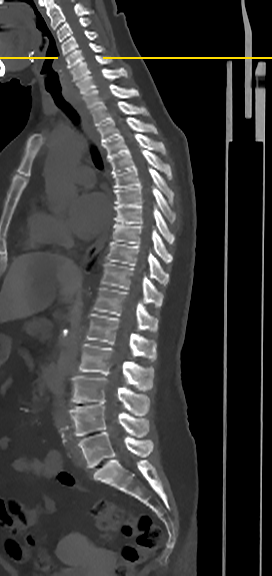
Sagittal CT along the spine; the yellow line, broken over the vertebra, marks the level of the next picture.
The line crosses the C5 vertebral body.
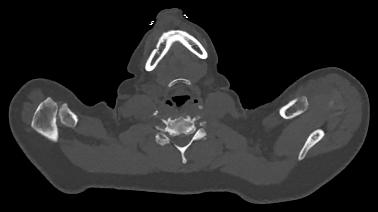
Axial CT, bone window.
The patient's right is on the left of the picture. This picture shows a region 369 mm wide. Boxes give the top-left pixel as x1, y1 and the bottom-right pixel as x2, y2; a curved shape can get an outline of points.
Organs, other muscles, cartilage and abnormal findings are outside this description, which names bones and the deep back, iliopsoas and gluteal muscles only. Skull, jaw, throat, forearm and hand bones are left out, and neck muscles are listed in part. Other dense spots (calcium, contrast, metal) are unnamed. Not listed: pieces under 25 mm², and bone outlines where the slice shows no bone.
C5: x1=161 y1=115 x2=205 y2=134 and x1=155 y1=137 x2=164 y2=144. The part of C6 is at outline 195,128 197,131 201,128 204,129 205,136 188,146 184,152 184,157 187,160 185,162 181,162 180,151 170,141 157,134 158,132 164,134 174,145 182,148 191,141 195,134 194,131 191,132. Left clavicle: x1=278 y1=97 x2=309 y2=118. The right clavicle is at x1=58 y1=104 x2=82 y2=126. The left humerus is at x1=319 y1=93 x2=341 y2=115. Left scapula at outline 315,130 323,131 323,136 298,161 298,156 305,140. Right scapula at x1=32 y1=97 x2=60 y2=146. Left paraspinal muscles (part): x1=189 y1=145 x2=214 y2=165. The right paraspinal muscles (part) are at x1=152 y1=151 x2=171 y2=164.